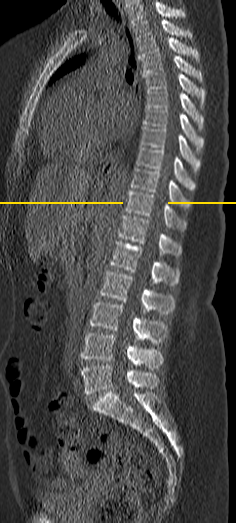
The yellow line on this side view shows where the following axial slice lies.
The line runs through the body of T11.
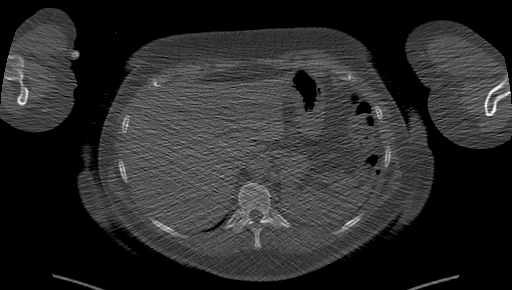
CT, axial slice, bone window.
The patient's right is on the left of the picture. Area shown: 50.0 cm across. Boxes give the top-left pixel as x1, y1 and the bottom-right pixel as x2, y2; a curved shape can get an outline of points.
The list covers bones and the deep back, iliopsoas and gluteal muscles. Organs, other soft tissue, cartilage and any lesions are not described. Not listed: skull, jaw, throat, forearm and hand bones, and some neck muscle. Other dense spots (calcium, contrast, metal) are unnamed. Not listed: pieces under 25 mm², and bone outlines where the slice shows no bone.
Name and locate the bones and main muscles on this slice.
On this slice:
- Part of T10: x1=252 y1=229 x2=260 y2=248
- T11 vertebra: x1=234 y1=182 x2=280 y2=231
- Left 7th rib: x1=345 y1=73 x2=354 y2=80
- Left 8th rib: x1=375 y1=105 x2=382 y2=118
- Left 9th rib: x1=385 y1=147 x2=390 y2=166
- Left 10th rib: x1=334 y1=215 x2=360 y2=234
- Left 11th rib: x1=272 y1=211 x2=290 y2=226
- Right 7th rib: x1=152 y1=78 x2=160 y2=86
- Right 8th rib: x1=123 y1=116 x2=128 y2=132
- Right 9th rib: x1=118 y1=159 x2=126 y2=181
- Right 10th rib: x1=151 y1=218 x2=185 y2=237
- Right 11th rib: x1=225 y1=210 x2=239 y2=227
- Left humerus: x1=484 y1=77 x2=509 y2=116
- Right humerus: x1=4 y1=55 x2=28 y2=105
- Left deep back muscles: x1=261 y1=229 x2=311 y2=251
- Right deep back muscles: x1=200 y1=230 x2=253 y2=252